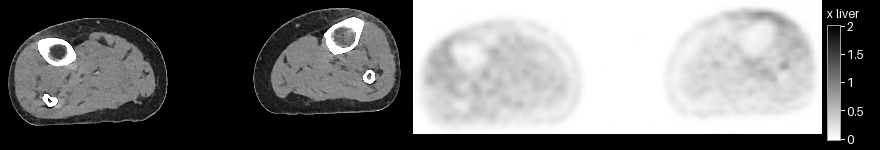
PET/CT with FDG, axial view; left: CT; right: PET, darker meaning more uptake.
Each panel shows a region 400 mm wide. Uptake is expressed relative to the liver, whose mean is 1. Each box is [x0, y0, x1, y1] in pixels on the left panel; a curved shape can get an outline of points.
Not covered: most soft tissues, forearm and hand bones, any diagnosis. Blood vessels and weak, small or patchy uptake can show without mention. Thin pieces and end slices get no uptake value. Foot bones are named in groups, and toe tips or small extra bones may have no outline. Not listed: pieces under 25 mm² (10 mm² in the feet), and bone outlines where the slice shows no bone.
The slice passes through the lower legs.
[{"structure": "left fibula", "location": "[363, 68, 375, 83]"}, {"structure": "right fibula", "location": "[42, 93, 57, 106]"}, {"structure": "left tibia", "location": "[325, 16, 364, 54]", "uptake": "mean uptake 0.1 times the liver's"}, {"structure": "right tibia", "location": "[38, 36, 75, 66]", "uptake": "mean uptake 0.1 times the liver's"}]
Focal uptake in the left lower leg, next to the left tibia, at [345, 13, 357, 15]: peak uptake 0.9 times the liver's mean. A blood vessel, other physiologic uptake, inflammation or a lesion can look like this.